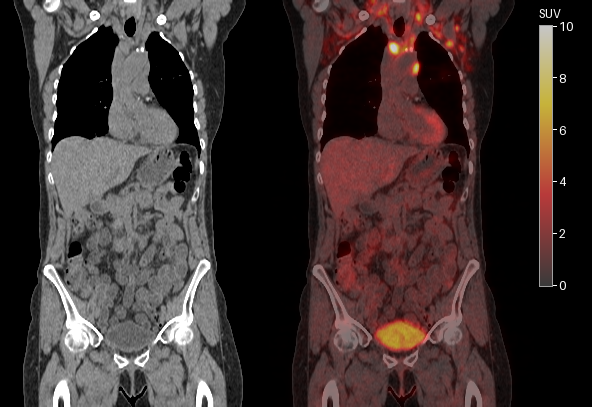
FDG PET/CT, coronal view; CT on the left, PET fused with CT on the right.
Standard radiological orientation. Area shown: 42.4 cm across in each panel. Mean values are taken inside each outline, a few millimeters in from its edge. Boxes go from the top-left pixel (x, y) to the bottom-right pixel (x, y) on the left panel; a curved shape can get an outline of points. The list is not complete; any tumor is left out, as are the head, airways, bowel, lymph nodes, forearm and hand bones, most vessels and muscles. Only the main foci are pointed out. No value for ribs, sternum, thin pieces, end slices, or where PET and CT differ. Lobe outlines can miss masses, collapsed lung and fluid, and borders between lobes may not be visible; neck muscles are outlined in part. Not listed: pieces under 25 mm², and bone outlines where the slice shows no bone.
The plane lies in the front part of the trunk.
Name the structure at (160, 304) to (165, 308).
Left iliac artery.
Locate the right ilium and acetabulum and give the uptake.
Outline (46, 264) (52, 264) (77, 314) (92, 324) (99, 332) (102, 338) (96, 346) (90, 344) (89, 340) (88, 342) (82, 331) (66, 327) (67, 315) (64, 302) (56, 285) (43, 273) (43, 268); SUVmean 1.0.
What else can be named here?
Right thyroid lobe: (120, 9) to (123, 14)
Stomach: (137, 146) to (174, 187); SUVmean 1.2, below the liver
Right gluteus minimus: (49, 281) to (63, 329); SUVmean 0.9
Right clavicle: (90, 11) to (98, 20)
Left femur: (196, 381) to (212, 406) and (175, 326) to (192, 344); SUVmean 0.6
Right upper lobe: (58, 26) to (117, 93); SUVmean 0.3, well below the liver
Right pubic bone: (114, 354) to (127, 367); SUVmean 0.9
Left iliopsoas: outline (191, 278) (178, 314) (167, 316) (168, 300) (180, 293) and (184, 338) to (200, 367); SUVmean 0.9
Right iliopsoas: (67, 289) to (94, 320) and (67, 356) to (75, 372); SUVmean 0.9
Left gluteus minimus: (193, 283) to (206, 331); SUVmean 0.7
Left pubic bone: (134, 351) to (148, 367); SUVmean 0.9
Myocardium: outline (148, 105) (157, 105) (171, 114) (177, 129) (175, 138) (171, 143) (166, 143) (165, 145) (164, 143) (148, 142) (139, 136) (136, 120) (147, 135) (158, 141) (166, 141) (172, 134) (172, 124) (167, 116) (157, 110) (147, 110) (145, 107); SUVmean 1.8, similar to the liver
Urinary bladder: (104, 321) to (154, 350); peak SUV 6.8 in this picture
Right iliac vein: (95, 308) to (98, 318)
Left gluteus medius: (200, 278) to (216, 325); SUVmean 0.9
Left ribs: (159, 32) to (169, 42) and (179, 53) to (183, 61) and (189, 71) to (192, 80) and (193, 84) to (196, 93) and (193, 101) to (196, 112) and (194, 118) to (199, 128) and (200, 139) to (204, 149) and (200, 161) to (202, 172) and (192, 188) to (197, 200)
Pulmonary artery: (131, 75) to (148, 95); SUVmean 1.1, below the liver
Left lower lobe: (176, 118) to (200, 153); SUVmean 0.3, well below the liver
Left thyroid lobe: (135, 2) to (140, 18)
Right middle lobe: (56, 92) to (111, 132); SUVmean 0.3, well below the liver
Vertebra: (123, 0) to (135, 1)
Right gluteus medius: (39, 289) to (52, 340); SUVmean 0.9
Left external iliac or femoral vein: (160, 309) to (166, 320)
Left ilium and acetabulum: outline (201, 259) (206, 259) (209, 267) (197, 281) (192, 296) (190, 304) (191, 322) (178, 325) (175, 328) (174, 335) (168, 342) (162, 342) (159, 338) (154, 342) (163, 326) (170, 319) (181, 314) (184, 296); SUVmean 1.0
Pancreas: (111, 193) to (133, 218) and (135, 189) to (150, 202); SUVmean 1.3, below the liver
Aorta: (123, 51) to (147, 82) and (120, 88) to (141, 112); SUVmean 1.2, below the liver
Right lower lobe: (52, 118) to (105, 147); SUVmean 0.3, well below the liver
Left clavicle: (157, 15) to (164, 25)
Left ventricle: (135, 107) to (171, 140); SUVmean 1.9, similar to the liver
Right humerus: (44, 0) to (58, 12); SUVmean 0.3
Left upper lobe: (145, 32) to (192, 125); SUVmean 0.4, well below the liver
Right femur: (64, 328) to (88, 352) and (53, 379) to (69, 406); SUVmean 0.6
Right ventricle: (131, 133) to (135, 136)
Liver: (52, 137) to (150, 217); SUVmean 1.8
Right atrium: (107, 99) to (134, 138); SUVmean 1.1, below the liver
Right ribs: (85, 28) to (96, 38) and (70, 47) to (75, 53) and (59, 66) to (61, 72) and (54, 81) to (57, 87) and (52, 94) to (56, 102) and (52, 111) to (56, 121) and (48, 128) to (53, 140) and (46, 152) to (50, 160) and (48, 173) to (52, 183)
There is a focus of increased uptake in the chest, near the midline, next to the aorta and the left upper lobe (peak above SUV 10, the top of the scale), at (118, 24) to (146, 57). There is a focus of increased uptake in the chest, left of the midline, next to the left upper lobe and the aorta (peak SUV 9.4 in this picture), at (142, 62) to (150, 74). A focus of increased uptake lies in the lower neck, left of the midline, at (143, 0) to (160, 23); peak SUV 7.1 in this picture. A focus of increased uptake lies in the chest, left of the midline, next to the left upper lobe, at (175, 39) to (185, 52); peak SUV 6.9 in this picture. A focus of increased uptake lies in the lower neck, right of the midline, at (98, 0) to (125, 33); peak SUV 5.4 in this picture. A focus of increased uptake lies in the lower neck or upper chest, left of the midline, at (184, 24) to (190, 31); peak SUV 5.1 in this picture.